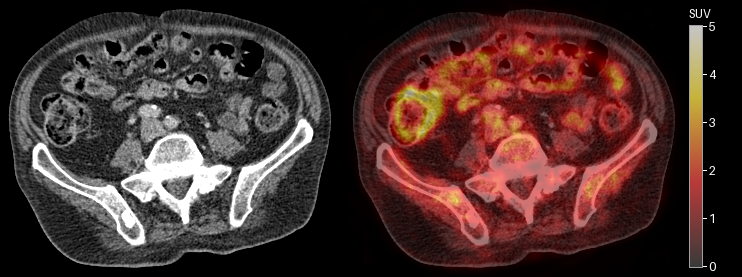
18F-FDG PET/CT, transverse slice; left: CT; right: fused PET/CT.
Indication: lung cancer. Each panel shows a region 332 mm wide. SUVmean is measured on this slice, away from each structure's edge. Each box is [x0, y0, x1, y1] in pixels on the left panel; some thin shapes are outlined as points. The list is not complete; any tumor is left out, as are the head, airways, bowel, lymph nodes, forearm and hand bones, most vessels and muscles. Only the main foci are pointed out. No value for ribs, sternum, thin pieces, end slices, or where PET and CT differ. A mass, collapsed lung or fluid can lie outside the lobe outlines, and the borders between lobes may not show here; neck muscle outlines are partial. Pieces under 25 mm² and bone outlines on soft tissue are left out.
Pelvic level.
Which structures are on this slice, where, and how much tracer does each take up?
On this slice:
- Left common iliac artery: [164, 115, 180, 128]
- Right iliac artery: [139, 105, 161, 117]
- Left common iliac vein: [157, 128, 164, 134]
- Right common iliac vein: [141, 120, 156, 142]; SUVmean 2.1
- Left deep back muscles: [191, 202, 224, 233]; SUVmean 1.0
- Right deep back muscles: [145, 209, 178, 241]; SUVmean 1.1
- Right gluteus maximus: [96, 229, 118, 247]
- Left gluteus medius: outline 298,152 297,162 275,191 263,201 256,201 254,195 259,185 274,169; SUVmean 1.8
- Right gluteus medius: outline 44,178 98,203 112,217 112,222 104,224 93,214 65,201 42,182; SUVmean 1.4
- Left psoas: [207, 131, 238, 154]; SUVmean 1.1
- Right psoas: [113, 140, 141, 168]; SUVmean 1.0
- Left ilium: outline 299,120 306,120 312,131 309,142 261,178 250,195 249,213 240,225 231,224 231,203 242,169 257,165 280,149 298,127; SUVmean 1.6
- Right ilium: outline 39,143 46,146 55,164 77,182 96,188 112,186 140,223 143,242 131,244 127,241 117,231 113,215 100,202 64,187 34,168 33,151; SUVmean 1.6
- Sacrum: outline 219,165 230,168 230,173 210,190 195,192 196,196 187,206 186,222 160,194 142,201 122,187 125,178 141,172; SUVmean 1.7
- Vertebra: [147, 132, 203, 170]; SUVmean 1.9